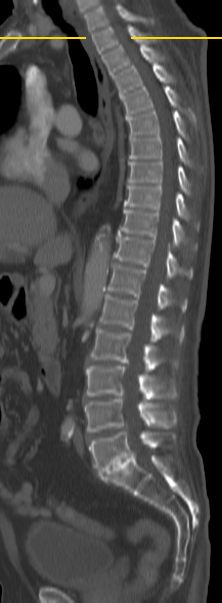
Sagittal CT along the spine; the yellow line, broken over the vertebra, marks the level of the next picture.
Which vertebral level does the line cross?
Level: T2.
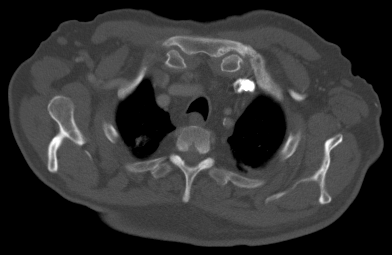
CT, axial slice, bone window.
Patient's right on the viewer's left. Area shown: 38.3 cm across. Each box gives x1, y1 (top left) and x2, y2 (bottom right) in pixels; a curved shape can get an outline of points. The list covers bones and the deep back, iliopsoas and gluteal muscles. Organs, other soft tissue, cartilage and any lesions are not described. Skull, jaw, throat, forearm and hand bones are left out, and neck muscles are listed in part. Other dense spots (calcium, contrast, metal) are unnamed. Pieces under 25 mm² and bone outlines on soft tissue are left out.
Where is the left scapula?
Outline 338,134 342,140 330,152 330,165 325,176 325,189 330,197 327,203 318,202 319,188 315,183 304,181 277,200 265,203 268,197 289,190 297,181 310,177 322,163 325,141.
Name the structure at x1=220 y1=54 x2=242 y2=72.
Left clavicle.
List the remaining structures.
Right rib 1: x1=118 y1=67 x2=145 y2=97
Left paraspinal muscles: x1=194 y1=175 x2=227 y2=203
Part of T3: x1=152 y1=163 x2=170 y2=177 and x1=209 y1=169 x2=227 y2=185 and x1=172 y1=155 x2=181 y2=160 and x1=202 y1=158 x2=210 y2=163
Left rib 2: x1=280 y1=133 x2=299 y2=159
Sternum: x1=172 y1=35 x2=235 y2=57
Right rib 2: x1=103 y1=123 x2=117 y2=142
Right paraspinal muscles: x1=151 y1=170 x2=184 y2=195
Left rib 3: x1=222 y1=169 x2=262 y2=186
Right scapula: x1=47 y1=95 x2=89 y2=172 and x1=85 y1=150 x2=91 y2=160
T2: x1=177 y1=126 x2=208 y2=152 and outline 171,156 174,160 184,161 189,167 211,161 208,168 200,169 194,175 188,189 188,199 185,202 183,196 186,189 186,176 182,169 172,162
Left rib 1: outline 245,46 264,59 265,72 271,82 278,86 281,100 257,83 251,63 252,56 246,52
Right clavicle: x1=166 y1=49 x2=185 y2=68
Right rib 3: x1=126 y1=158 x2=165 y2=171